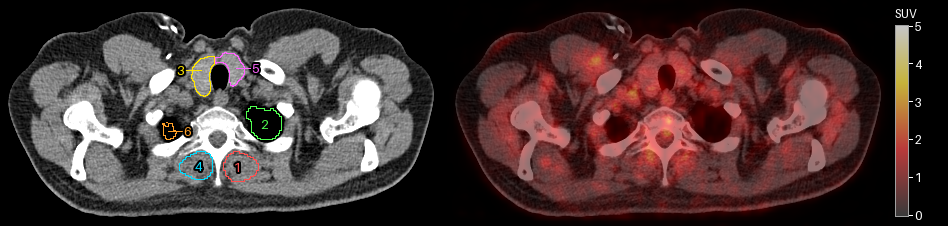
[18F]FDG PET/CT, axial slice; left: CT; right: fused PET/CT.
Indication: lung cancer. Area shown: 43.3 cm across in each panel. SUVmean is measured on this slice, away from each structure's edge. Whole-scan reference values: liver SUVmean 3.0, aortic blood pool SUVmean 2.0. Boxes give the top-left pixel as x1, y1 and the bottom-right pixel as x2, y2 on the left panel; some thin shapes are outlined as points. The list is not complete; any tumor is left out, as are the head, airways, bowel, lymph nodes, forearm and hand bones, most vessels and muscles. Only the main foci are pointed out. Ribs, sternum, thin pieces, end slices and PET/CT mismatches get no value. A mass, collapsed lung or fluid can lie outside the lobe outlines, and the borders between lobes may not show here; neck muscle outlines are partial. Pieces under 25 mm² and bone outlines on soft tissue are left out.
The slice passes through the thoracic inlet.
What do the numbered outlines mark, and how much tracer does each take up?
1: left deep back muscles, SUVmean 1.3
2: left upper lobe
3: right thyroid lobe, SUVmean 1.5, below the liver
4: right deep back muscles, SUVmean 1.4
5: left thyroid lobe, SUVmean 1.7, below the liver
6: right upper lobe
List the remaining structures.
Left clavicle: x1=254 y1=60 x2=284 y2=84; SUVmean 0.6
Right clavicle: x1=149 y1=69 x2=173 y2=94; SUVmean 0.7
Left humerus: x1=349 y1=79 x2=381 y2=108; SUVmean 0.6
Right humerus: x1=69 y1=94 x2=87 y2=105
Left scapula: x1=321 y1=103 x2=379 y2=141 and x1=361 y1=139 x2=378 y2=170; SUVmean 0.7
Right scapula: x1=64 y1=102 x2=122 y2=179; SUVmean 0.9
Vertebrae (parts of two levels): x1=197 y1=106 x2=236 y2=127 and outline 205,130 212,130 207,134 207,141 216,150 228,139 224,130 232,130 237,139 252,146 253,150 238,147 228,150 219,162 218,173 216,160 205,149 179,155 183,146 198,139; SUVmean 1.5
Right ribs: x1=146 y1=111 x2=162 y2=124 and outline 193,123 195,130 192,136 175,152 170,155 160,155 154,152 156,146 179,139
Left ribs: x1=277 y1=103 x2=292 y2=116 and x1=238 y1=122 x2=255 y2=140 and x1=263 y1=137 x2=290 y2=150